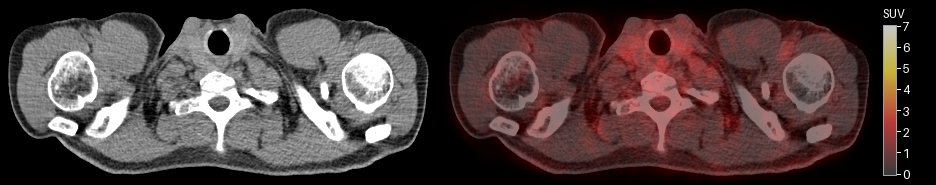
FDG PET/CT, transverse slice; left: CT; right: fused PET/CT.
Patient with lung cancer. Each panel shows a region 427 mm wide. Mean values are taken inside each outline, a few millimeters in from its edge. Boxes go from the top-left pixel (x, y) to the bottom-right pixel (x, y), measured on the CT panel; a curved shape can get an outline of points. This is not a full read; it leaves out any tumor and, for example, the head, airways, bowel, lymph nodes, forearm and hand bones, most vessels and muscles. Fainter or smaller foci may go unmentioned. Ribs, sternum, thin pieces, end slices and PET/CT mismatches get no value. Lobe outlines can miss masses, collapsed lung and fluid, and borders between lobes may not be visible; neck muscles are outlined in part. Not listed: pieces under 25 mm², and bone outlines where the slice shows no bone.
The slice passes through the thoracic inlet.
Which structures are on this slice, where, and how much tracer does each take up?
Outlined structures:
- Left lobe of the thyroid: (230, 33) to (244, 62)
- Right lobe of the thyroid: (192, 37) to (207, 65)
- Left paraspinal muscles: (228, 114) to (257, 145); mean SUV 0.8
- Right paraspinal muscles: (181, 114) to (213, 141); mean SUV 0.9
- Left clavicle: (300, 92) to (344, 139); mean SUV 0.8
- Right clavicle: (87, 97) to (129, 136); mean SUV 0.7
- Left humerus: (342, 53) to (392, 112); mean SUV 0.4
- Right humerus: (48, 51) to (97, 111); mean SUV 0.6
- Left scapula: (366, 124) to (390, 142) and (320, 83) to (327, 99); mean SUV 0.6
- Right scapula: (49, 116) to (77, 135); mean SUV 0.6
- Vertebrae (parts of two levels): (200, 71) to (234, 91) and outline (229, 89) (234, 89) (241, 99) (250, 100) (253, 107) (240, 108) (225, 122) (220, 150) (217, 147) (220, 141) (217, 123) (204, 110) (178, 115) (175, 109) (181, 100) (200, 97) (207, 92) (213, 94) (207, 104) (215, 112) (225, 111) (231, 99) (223, 92); mean SUV 1.4
- Left rib: (246, 89) to (276, 102)